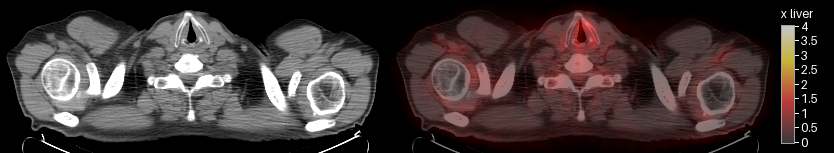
FDG PET/CT, transverse slice; CT on the left, PET fused with CT on the right.
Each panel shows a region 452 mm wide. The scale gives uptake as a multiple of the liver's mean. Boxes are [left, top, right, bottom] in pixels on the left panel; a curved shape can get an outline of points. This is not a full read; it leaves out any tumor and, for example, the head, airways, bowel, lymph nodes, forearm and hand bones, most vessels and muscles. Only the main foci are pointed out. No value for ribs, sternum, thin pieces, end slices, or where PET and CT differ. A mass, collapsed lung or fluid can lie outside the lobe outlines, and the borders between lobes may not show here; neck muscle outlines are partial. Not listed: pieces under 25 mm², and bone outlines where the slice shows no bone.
Level of the thoracic inlet.
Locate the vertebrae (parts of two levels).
At [175, 55, 202, 71] and [197, 75, 223, 87] and [154, 76, 181, 88] and [188, 109, 193, 120].
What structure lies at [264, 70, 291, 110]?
Left clavicle.
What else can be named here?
Right deep back muscles: [157, 90, 183, 115]
Right humerus: [42, 59, 79, 101]
Left rib: [224, 75, 230, 81]
Right rib: [148, 77, 154, 83]
Right clavicle: [99, 69, 122, 98]
Left deep back muscles: [196, 90, 220, 117]
Left humerus: [306, 71, 344, 116]
Right scapula: [73, 65, 101, 99] and [54, 111, 77, 125]
Left scapula: [307, 117, 333, 130] and [286, 73, 299, 101]